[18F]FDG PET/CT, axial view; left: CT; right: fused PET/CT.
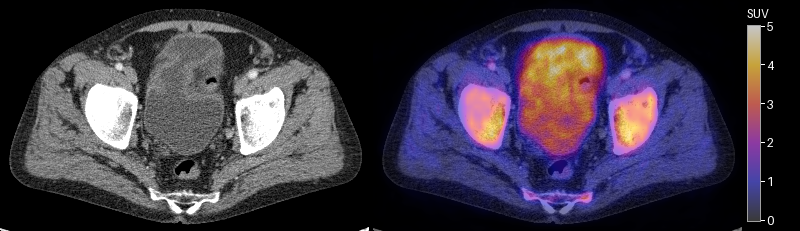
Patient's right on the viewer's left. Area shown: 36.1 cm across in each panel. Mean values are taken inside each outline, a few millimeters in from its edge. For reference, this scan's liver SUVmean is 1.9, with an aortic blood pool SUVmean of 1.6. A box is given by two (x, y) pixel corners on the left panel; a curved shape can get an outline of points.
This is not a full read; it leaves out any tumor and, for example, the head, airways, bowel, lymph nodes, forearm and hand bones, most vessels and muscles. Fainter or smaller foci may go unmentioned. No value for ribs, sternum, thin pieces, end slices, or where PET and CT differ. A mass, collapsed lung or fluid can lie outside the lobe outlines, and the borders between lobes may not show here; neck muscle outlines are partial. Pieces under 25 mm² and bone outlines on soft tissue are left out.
Pelvis.
Bladder (145, 35)-(223, 137): peak above the display maximum of SUV 5. Left external iliac or femoral artery at (247, 69)-(257, 78). Right external iliac or femoral artery at (116, 62)-(123, 71). The left external iliac or femoral vein is at (234, 76)-(247, 94). Right external iliac or femoral vein at (124, 67)-(137, 83). Left gluteus maximus outline (335, 144) (340, 153) (340, 165) (329, 174) (275, 183) (235, 205) (222, 205) (222, 198) (236, 184) (265, 164) (304, 158): mean SUV 0.7. Right gluteus maximus, outline (36, 136) (51, 149) (86, 156) (130, 179) (143, 190) (147, 203) (131, 202) (117, 192) (76, 178) (37, 174) (27, 162) (28, 147), mean SUV 0.7. Left gluteus medius, (271, 95)-(334, 157), mean SUV 0.8. The right gluteus medius is at (36, 93)-(76, 149), mean SUV 0.9. Left gluteus minimus, outline (304, 92) (309, 93) (310, 98) (303, 118) (284, 142) (271, 148) (296, 98), mean SUV 0.9. The right gluteus minimus is at outline (64, 93) (70, 96) (98, 140) (79, 131) (62, 114) (61, 96), mean SUV 0.9. Left iliopsoas muscle (245, 65)-(299, 94): mean SUV 1.0. Right iliopsoas muscle, (73, 59)-(126, 86), mean SUV 1.0. Left iliac bone and acetabulum, (236, 87)-(284, 154), mean SUV 3.3. Right iliac bone and acetabulum (85, 84)-(137, 148): mean SUV 3.0. Sacrum, (150, 189)-(218, 214), mean SUV 1.4.
On PET there is increased uptake at (156, 71)-(162, 77), (162, 44)-(200, 83) and (201, 47)-(220, 69), in or next to the bladder (highest among them: peak above the display maximum of SUV 5).